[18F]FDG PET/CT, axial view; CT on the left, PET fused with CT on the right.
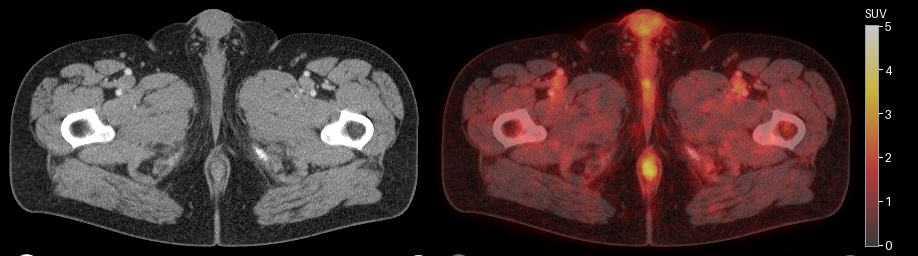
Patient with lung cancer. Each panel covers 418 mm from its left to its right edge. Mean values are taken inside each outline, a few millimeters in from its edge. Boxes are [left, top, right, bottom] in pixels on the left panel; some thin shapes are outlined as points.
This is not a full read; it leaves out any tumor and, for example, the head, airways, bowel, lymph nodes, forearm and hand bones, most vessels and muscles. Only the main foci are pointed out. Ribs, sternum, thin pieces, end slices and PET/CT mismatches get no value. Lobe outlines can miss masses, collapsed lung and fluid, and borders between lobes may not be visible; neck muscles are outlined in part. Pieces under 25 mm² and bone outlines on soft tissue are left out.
Level of the upper thighs, below the pelvic bones.
Left gluteus maximus [259, 162, 376, 222]: SUVmean 0.7. Right gluteus maximus, [54, 160, 176, 221], SUVmean 0.6. Left ischium: [256, 148, 265, 159]. Left femur [321, 110, 373, 148]: SUVmean 1.3. The right femur is at [61, 109, 113, 146], SUVmean 1.2.